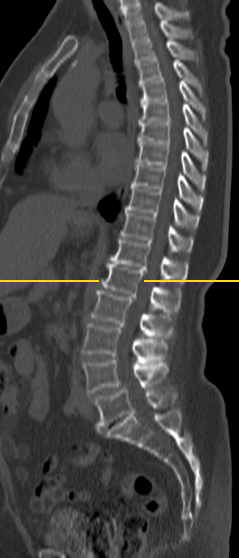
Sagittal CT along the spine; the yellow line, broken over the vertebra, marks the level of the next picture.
The line crosses the L1 vertebral body.
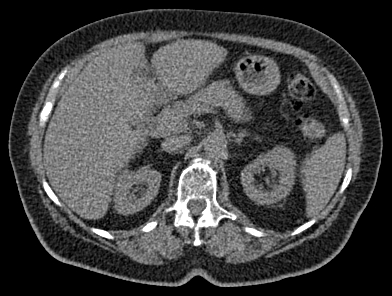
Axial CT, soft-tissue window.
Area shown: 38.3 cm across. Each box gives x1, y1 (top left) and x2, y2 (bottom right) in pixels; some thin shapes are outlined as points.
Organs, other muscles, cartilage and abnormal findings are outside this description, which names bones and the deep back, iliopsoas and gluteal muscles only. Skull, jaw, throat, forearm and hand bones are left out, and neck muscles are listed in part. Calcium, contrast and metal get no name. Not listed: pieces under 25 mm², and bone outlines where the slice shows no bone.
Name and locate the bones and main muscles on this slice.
Anatomy:
- Part of T12: x1=198 y1=216 x2=208 y2=226 and x1=183 y1=216 x2=192 y2=226 and x1=195 y1=232 x2=199 y2=244
- L1 vertebra: x1=166 y1=160 x2=235 y2=225
- Left 10th rib: x1=343 y1=168 x2=351 y2=189
- Left 11th rib: x1=292 y1=219 x2=314 y2=234
- Left 12th rib: x1=246 y1=229 x2=263 y2=235
- Right 9th rib: x1=43 y1=102 x2=51 y2=120
- Right 10th rib: x1=43 y1=181 x2=59 y2=203
- Right 11th rib: x1=92 y1=229 x2=111 y2=237
- Right 12th rib: x1=143 y1=222 x2=156 y2=231
- Left deep back muscles: x1=204 y1=222 x2=263 y2=260
- Right deep back muscles: x1=124 y1=225 x2=188 y2=260